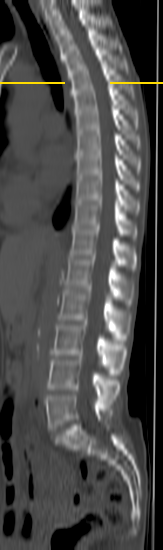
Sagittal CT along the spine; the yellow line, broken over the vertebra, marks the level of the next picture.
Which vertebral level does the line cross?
The slice is at T5.
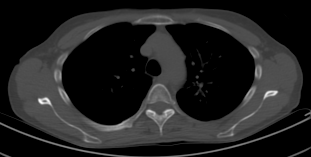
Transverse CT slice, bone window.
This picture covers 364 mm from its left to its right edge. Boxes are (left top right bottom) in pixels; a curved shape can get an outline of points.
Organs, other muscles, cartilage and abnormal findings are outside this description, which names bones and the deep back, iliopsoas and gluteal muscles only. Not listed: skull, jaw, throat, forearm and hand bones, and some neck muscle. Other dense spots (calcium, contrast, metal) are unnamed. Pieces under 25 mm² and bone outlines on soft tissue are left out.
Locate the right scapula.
Outline 41,97 47,97 50,100 54,110 62,119 98,138 100,141 85,141 80,131 57,116 48,104 39,103 38,98.
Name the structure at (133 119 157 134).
Right deep back muscles.
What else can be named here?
Right 5th rib: (59 89 70 104)
Left 2nd rib: (205 22 228 32)
Left 6th rib: (173 101 183 114)
Right 3rd rib: (57 54 66 65)
Right 4th rib: (54 71 61 82)
Right 6th rib: outline 144,103 145,108 130,126 102,130 90,123 93,122 104,126 118,125 133,116
Part of T6: (147 109 154 113)
T5 vertebra: (147 83 171 103) and outline 170,109 173,110 174,113 163,123 161,132 159,126 145,113 149,112 161,116
Right 2nd rib: (84 27 100 39)
Left deep back muscles: (165 117 188 132)
Left 5th rib: (242 88 254 106)
Left 3rd rib: (249 48 258 58)
Left scapula: outline 268,90 276,90 277,92 272,96 266,97 253,114 242,120 235,127 232,135 218,136 219,133 227,130 256,110 265,92
Sternum: (138 15 173 24)
Left 4th rib: (255 66 260 79)